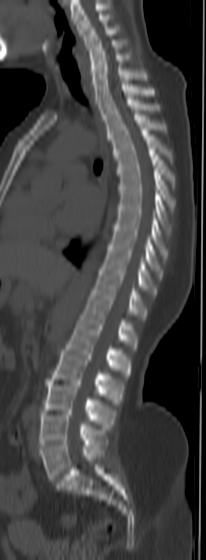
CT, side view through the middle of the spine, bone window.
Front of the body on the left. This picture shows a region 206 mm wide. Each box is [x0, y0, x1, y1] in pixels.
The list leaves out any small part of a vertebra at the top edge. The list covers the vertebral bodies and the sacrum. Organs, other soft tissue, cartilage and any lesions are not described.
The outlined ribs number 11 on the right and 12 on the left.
Levels are numbered from the top of the neck down, with 7 cervical, then 12 thoracic (whether or not they carry ribs), then lumbar. Counted this way, this spine has five lumbar vertebrae, the last being L5. Other ways of numbering can give other names.
C2 at [71, 0, 85, 24] (cut by the top edge). C3 at [76, 20, 89, 31]. C4 at [85, 35, 93, 44]. C5 at [90, 45, 101, 55]. The C6 vertebra is at [91, 55, 105, 69]. C7: [93, 70, 107, 79]. The T1 vertebra is at [94, 85, 108, 99]. The T2 vertebra is at [98, 100, 115, 114]. T3: [106, 118, 122, 131]. T4 at [112, 135, 131, 151]. T5: [117, 150, 137, 169]. The T6 vertebra is at [120, 170, 140, 189]. T7: [120, 190, 141, 209]. T8 at [117, 210, 140, 229]. The T9 vertebra is at [111, 233, 134, 249]. T10 at [104, 253, 129, 274]. The T11 vertebra is at [94, 275, 122, 299]. The T12 vertebra is at [83, 300, 108, 324]. The L1 vertebra is at [68, 328, 99, 354]. L2 at [53, 354, 85, 380]. L3 at [45, 385, 75, 409]. L4 at [41, 415, 67, 439]. L5 at [42, 445, 69, 474]. Sacrum and coccyx at [57, 465, 134, 549].